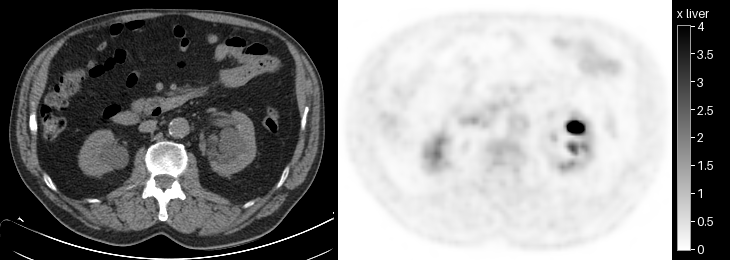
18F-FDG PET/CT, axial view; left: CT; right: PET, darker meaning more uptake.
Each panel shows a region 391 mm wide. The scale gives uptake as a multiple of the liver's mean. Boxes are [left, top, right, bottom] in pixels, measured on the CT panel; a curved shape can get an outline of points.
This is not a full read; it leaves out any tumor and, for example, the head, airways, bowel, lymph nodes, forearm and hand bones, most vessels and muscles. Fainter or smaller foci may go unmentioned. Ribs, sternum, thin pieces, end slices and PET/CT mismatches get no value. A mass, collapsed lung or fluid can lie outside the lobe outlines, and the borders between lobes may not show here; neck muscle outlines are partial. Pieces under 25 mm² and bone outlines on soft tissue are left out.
The slice passes through the abdomen.
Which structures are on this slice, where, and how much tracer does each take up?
Left kidney [210, 112, 256, 175]: mean uptake 1.6 times the liver's. Right kidney [78, 130, 123, 175]: mean uptake 1.2 times the liver's. The pancreas is at [131, 98, 159, 113], mean uptake 0.5 times the liver's. Aorta [169, 117, 189, 138]: mean uptake 0.7 times the liver's. The inferior vena cava is at [139, 119, 156, 131]. Left deep back muscles [169, 195, 232, 232]: mean uptake 0.3 times the liver's. Right deep back muscles [92, 194, 155, 227]: mean uptake 0.3 times the liver's. Left psoas: [186, 158, 197, 185]. The right psoas is at [133, 152, 144, 180]. The vertebrae (parts of two levels) are at [142, 142, 186, 197] and [172, 182, 184, 199] and [151, 188, 175, 220], mean uptake 1.1 times the liver's. Right ribs at [30, 114, 36, 131] and [44, 174, 55, 190] and [87, 199, 98, 202]. Left ribs at [302, 113, 306, 127] and [278, 167, 288, 186] and [244, 201, 253, 207].
On PET there is increased uptake at [228, 120, 247, 134] and [230, 144, 238, 152], in or next to the left kidney (brightest of these: peak above 4 times the liver's mean, the top of the scale). Increased uptake in or close to the right kidney lies at [96, 151, 101, 156]; peak uptake 2.3 times the liver's mean.